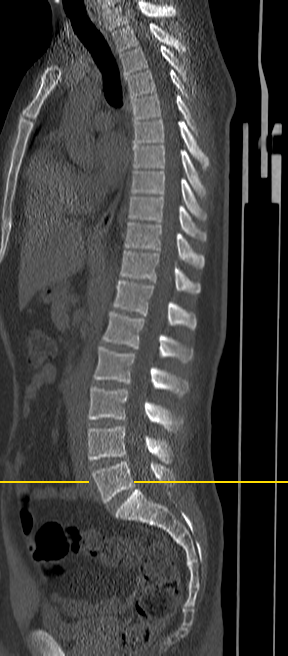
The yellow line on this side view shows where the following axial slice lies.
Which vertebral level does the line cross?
The slice is at L5.
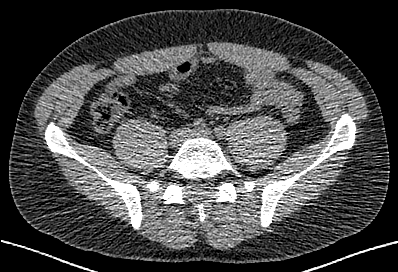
Transverse CT slice, soft-tissue window.
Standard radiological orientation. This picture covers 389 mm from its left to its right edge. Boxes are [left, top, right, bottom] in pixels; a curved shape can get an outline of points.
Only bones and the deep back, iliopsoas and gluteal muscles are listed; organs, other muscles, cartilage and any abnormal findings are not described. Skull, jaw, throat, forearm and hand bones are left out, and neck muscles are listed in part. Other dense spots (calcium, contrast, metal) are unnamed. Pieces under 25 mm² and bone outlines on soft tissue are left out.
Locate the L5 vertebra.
At [168, 138, 235, 177] and [167, 192, 183, 203] and [216, 192, 232, 201] and [198, 204, 204, 220].
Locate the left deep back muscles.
At [208, 202, 257, 246].
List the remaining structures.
Right iliopsoas: [70, 119, 167, 180]
Right gluteus medius: outline 59,156 77,162 114,190 123,202 123,217 111,214 103,204 75,188 58,168 56,159
Left gluteus medius: outline 338,152 346,158 337,180 297,211 279,215 282,196
Left ilium: outline 344,113 354,122 351,147 335,152 287,189 275,204 269,224 262,226 265,185 291,178 314,161 329,143
Right deep back muscles: [145, 201, 195, 246]
Sacrum: [165, 185, 178, 194] and [147, 181, 157, 191] and [245, 182, 254, 191]
Right ilium: outline 50,122 60,128 67,143 79,155 105,175 134,185 140,196 141,218 137,228 133,226 127,205 117,191 84,164 51,151 45,140 45,130
Left iliacus: outline 330,127 329,140 300,168 283,177 268,178 268,173 320,138
Left psoas: [225, 116, 284, 166]